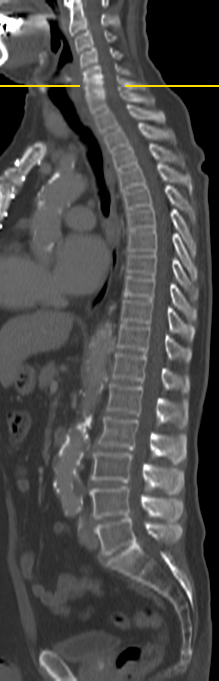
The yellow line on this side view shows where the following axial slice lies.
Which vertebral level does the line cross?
The slice is at C6.
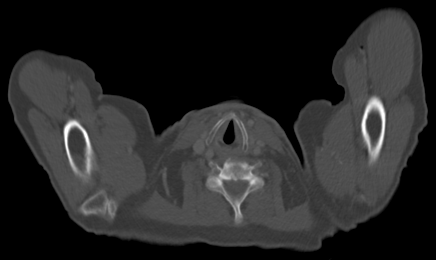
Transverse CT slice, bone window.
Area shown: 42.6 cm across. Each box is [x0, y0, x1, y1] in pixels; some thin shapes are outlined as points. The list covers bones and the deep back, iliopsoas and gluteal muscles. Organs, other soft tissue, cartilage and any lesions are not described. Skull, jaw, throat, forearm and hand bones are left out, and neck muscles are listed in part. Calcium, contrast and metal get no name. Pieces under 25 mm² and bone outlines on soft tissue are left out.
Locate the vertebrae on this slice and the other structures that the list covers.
Labeled structures:
- C6: outline 227,160 231,163 244,161 250,166 260,161 260,167 250,171 256,177 266,174 261,177 263,185 250,191 241,201 240,222 234,220 236,214 230,201 220,191 207,187 207,183 217,182 208,174 212,172 210,174 216,177 221,173 218,168 213,170 210,167 210,161 223,168
- Part of C7: [207, 177, 216, 182]
- Right clavicle: [107, 199, 118, 218]
- Left humerus: [361, 96, 385, 170]
- Right humerus: [64, 119, 99, 185]
- Right scapula: [79, 191, 107, 215]
- Left paraspinal muscles (part): [245, 197, 264, 217]
- Right paraspinal muscles (part): [197, 194, 226, 219]